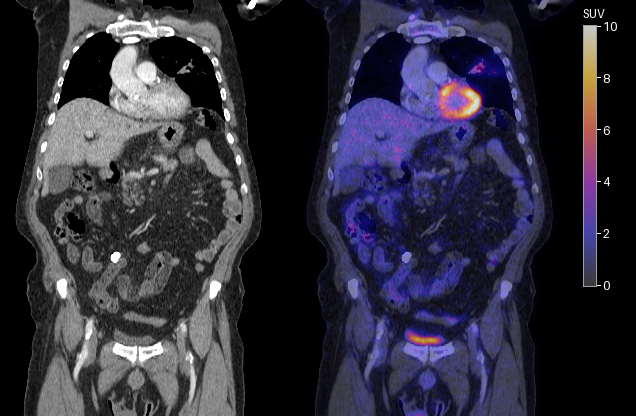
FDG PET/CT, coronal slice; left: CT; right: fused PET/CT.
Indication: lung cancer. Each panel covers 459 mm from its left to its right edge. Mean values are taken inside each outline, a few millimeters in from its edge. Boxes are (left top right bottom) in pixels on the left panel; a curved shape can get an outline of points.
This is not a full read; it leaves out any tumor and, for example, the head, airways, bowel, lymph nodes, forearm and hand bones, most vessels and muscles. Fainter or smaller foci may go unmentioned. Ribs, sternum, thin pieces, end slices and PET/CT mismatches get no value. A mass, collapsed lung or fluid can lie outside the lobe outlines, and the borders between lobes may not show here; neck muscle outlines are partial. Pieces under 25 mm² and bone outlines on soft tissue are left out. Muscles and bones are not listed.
The plane lies in the middle of the trunk.
The urinary bladder is at (114 330 153 346), peak SUV 8.3 in this picture. Gallbladder (47 165 71 194): SUVmean 1.4. Liver, outline 80,97 98,101 108,111 114,112 119,116 125,116 134,122 162,125 127,138 123,142 118,155 110,161 106,168 90,166 85,160 74,166 68,166 67,164 52,166 46,174 47,194 41,196 44,183 43,161 56,114 63,105, SUVmean 2.1. The left lower lobe is at (202 103 223 117). The right middle lobe is at (58 77 111 106), SUVmean 0.4. Left upper lobe, (149 37 220 106), SUVmean 0.7. Right upper lobe (65 34 118 81): SUVmean 0.5. The pancreas is at (121 172 140 205) and (153 156 176 171), SUVmean 1.1. The stomach is at (157 122 183 153), SUVmean 1.7. Myocardium, outline 160,81 176,82 189,97 189,106 180,117 155,119 154,117 149,117 143,110 141,103 145,103 153,111 160,114 173,114 180,110 183,104 182,97 173,87 160,87 156,91 149,91 150,84, SUVmean 6.2. Right atrium (106 84 132 113): SUVmean 1.6. Left ventricle (141 88 182 113): SUVmean 4.3. Right ventricle, (129 103 147 119), SUVmean 1.5. Aorta, (110 47 143 96), SUVmean 1.6. Left external iliac or femoral artery: (180 322 185 334). Left femoral artery at (186 350 191 359). Right external iliac or femoral artery: (80 319 92 359). Left external iliac or femoral vein, (175 328 185 357), SUVmean 1.2. Right femoral vein (88 332 96 357): SUVmean 1.2. The portal and splenic vein is at (130 169 157 179) and (84 131 93 138). Pulmonary artery, (134 62 154 81), SUVmean 1.7.
Focal uptake in the left lung field, in or next to the left upper lobe, at (180 62 193 72): peak SUV 4.3 in this picture.